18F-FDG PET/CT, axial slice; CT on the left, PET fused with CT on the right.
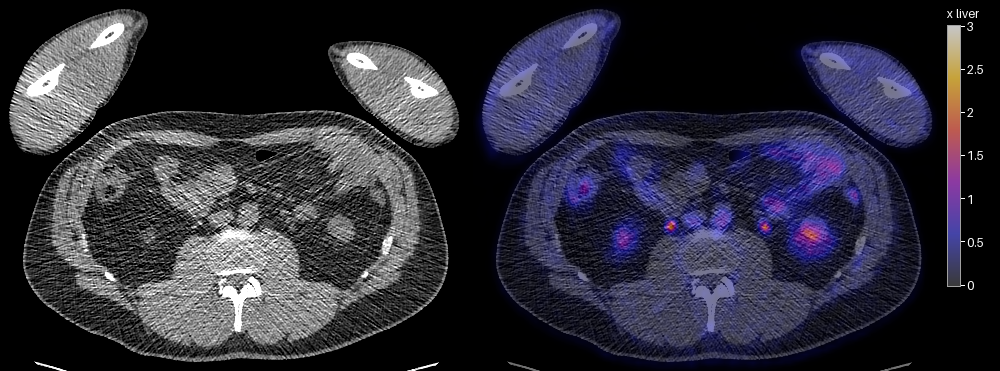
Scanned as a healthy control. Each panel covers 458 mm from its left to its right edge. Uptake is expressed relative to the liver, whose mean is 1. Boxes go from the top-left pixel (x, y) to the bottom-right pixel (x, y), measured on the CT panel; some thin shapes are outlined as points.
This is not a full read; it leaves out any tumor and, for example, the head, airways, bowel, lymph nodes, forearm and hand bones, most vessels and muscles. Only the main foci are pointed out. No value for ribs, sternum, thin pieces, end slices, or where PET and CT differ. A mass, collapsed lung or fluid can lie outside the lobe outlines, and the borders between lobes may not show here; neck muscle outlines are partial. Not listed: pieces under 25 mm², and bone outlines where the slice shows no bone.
The slice passes through the abdomen.
The left kidney is at (326, 216) to (355, 244), mean uptake 1.1 times the liver's. The right kidney is at (140, 226) to (155, 245). Aorta (237, 203) to (258, 227): mean uptake 0.7 times the liver's. The inferior vena cava is at (208, 209) to (232, 227), mean uptake 0.6 times the liver's. The left deep back muscles are at (245, 292) to (331, 340), mean uptake 0.2 times the liver's. Right deep back muscles (144, 297) to (232, 343): mean uptake 0.2 times the liver's. The left psoas is at (264, 230) to (295, 279), mean uptake 0.1 times the liver's. The right psoas is at (175, 238) to (206, 286), mean uptake 0.1 times the liver's. The vertebrae (parts of two levels) are at (219, 267) to (251, 274) and (249, 278) to (260, 294) and outline (247, 284) (254, 289) (255, 296) (247, 296) (241, 303) (238, 331) (235, 329) (235, 303) (231, 297) (224, 296) (222, 290) (225, 286) (231, 286) (238, 295). Right rib: (105, 272) to (114, 280). Left rib: (382, 237) to (391, 252).